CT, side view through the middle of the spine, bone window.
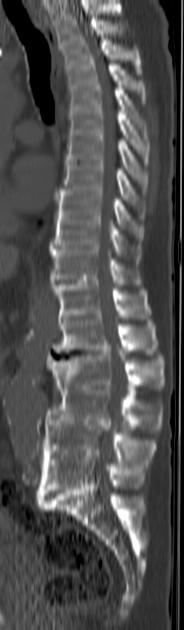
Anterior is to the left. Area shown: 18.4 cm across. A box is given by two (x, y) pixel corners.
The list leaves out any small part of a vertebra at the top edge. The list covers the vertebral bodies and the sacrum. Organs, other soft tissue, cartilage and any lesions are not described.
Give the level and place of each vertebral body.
Vertebral bodies, top to bottom:
T1: (48, 0)-(68, 19) (cut by the top edge)
T2: (56, 20)-(79, 44)
T3: (62, 43)-(89, 64)
T4: (68, 65)-(96, 89)
T5: (71, 89)-(101, 109)
T6: (69, 110)-(102, 134)
T7: (68, 139)-(103, 159)
T8: (67, 165)-(103, 189)
T9: (59, 190)-(101, 216)
T10: (56, 220)-(100, 249)
T11: (53, 250)-(96, 279)
T12: (56, 285)-(99, 314)
L1: (62, 320)-(106, 349)
L2: (62, 355)-(110, 389)
L3: (60, 389)-(107, 419)
L4: (45, 420)-(108, 450)
L5: (41, 455)-(93, 489)
Sacrum and coccyx: (46, 485)-(145, 619)